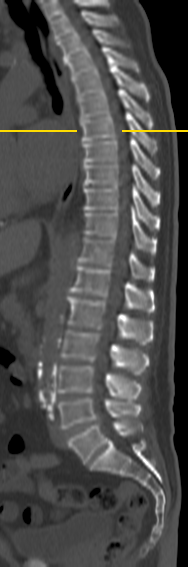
The yellow line on this side view shows where the following axial slice lies.
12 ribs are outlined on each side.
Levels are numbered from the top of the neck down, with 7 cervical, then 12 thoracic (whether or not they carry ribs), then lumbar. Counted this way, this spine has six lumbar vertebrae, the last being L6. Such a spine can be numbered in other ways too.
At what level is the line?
The line runs through the body of T7.
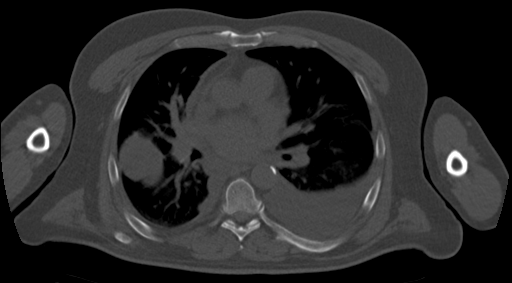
Transverse CT slice, bone window.
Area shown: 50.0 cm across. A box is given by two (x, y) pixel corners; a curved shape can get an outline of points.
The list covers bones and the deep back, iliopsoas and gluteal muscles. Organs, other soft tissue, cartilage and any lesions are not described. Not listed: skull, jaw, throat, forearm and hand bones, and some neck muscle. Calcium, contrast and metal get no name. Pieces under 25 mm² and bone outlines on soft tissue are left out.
T7 vertebra at (224, 178)-(259, 214) and (221, 222)-(259, 240). Part of T8 at (248, 219)-(257, 224). The left 5th rib is at (355, 73)-(371, 103). The left 6th rib is at (375, 133)-(384, 158). The left 7th rib is at (363, 179)-(379, 211). Left 8th rib: outline (260, 208) (270, 220) (301, 238) (317, 242) (340, 241) (325, 251) (300, 248) (278, 238) (259, 217). Right 5th rib at (114, 87)-(128, 120). Right 6th rib at (109, 156)-(117, 186). The right 7th rib is at outline (126, 215) (134, 216) (148, 225) (153, 235) (160, 240) (144, 237) (129, 223). Right 8th rib at (214, 209)-(223, 222). Sternum at (229, 32)-(261, 46). Left humerus: (446, 149)-(467, 177). Right humerus at (26, 126)-(49, 153). Right scapula at (115, 232)-(131, 242). Left deep back muscles at (246, 230)-(283, 255). The right deep back muscles are at (192, 230)-(236, 254).